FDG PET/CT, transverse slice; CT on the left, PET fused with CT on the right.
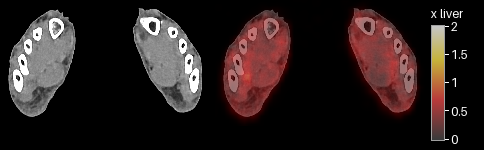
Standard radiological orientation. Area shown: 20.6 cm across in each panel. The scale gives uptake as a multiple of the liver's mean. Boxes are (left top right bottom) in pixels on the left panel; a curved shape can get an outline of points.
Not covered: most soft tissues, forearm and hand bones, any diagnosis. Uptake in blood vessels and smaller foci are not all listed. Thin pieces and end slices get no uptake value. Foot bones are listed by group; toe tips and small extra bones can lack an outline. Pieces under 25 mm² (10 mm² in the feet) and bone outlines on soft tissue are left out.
Ankle or foot level.
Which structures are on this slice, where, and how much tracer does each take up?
Left metatarsals, outline 169,27 176,28 179,37 184,39 188,52 193,56 194,66 199,70 199,83 193,95 189,89 189,76 185,72 185,58 180,52 177,39 169,35 and (143 16 161 35), about 0.2 x liver. Right metatarsals, outline 37,27 41,28 41,38 33,42 32,53 27,58 28,75 19,93 14,87 13,71 23,50 23,42 31,38 and (48 18 62 40), about 0.3 x liver.